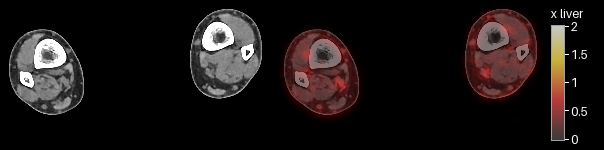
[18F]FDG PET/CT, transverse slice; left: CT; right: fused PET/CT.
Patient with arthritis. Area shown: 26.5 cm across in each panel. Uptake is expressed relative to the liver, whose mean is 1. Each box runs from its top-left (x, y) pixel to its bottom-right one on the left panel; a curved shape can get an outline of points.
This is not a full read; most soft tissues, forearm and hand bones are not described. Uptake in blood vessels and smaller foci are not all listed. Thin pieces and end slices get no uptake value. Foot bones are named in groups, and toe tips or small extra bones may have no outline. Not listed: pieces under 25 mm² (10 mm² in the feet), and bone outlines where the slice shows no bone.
Lower legs.
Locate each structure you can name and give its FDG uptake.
Left fibula: (242, 43) to (253, 59). Right fibula: (19, 71) to (34, 87). The left tibia is at (202, 22) to (233, 50), mean uptake 0.1 times the liver's. Right tibia (33, 38) to (66, 68): mean uptake 0.1 times the liver's.